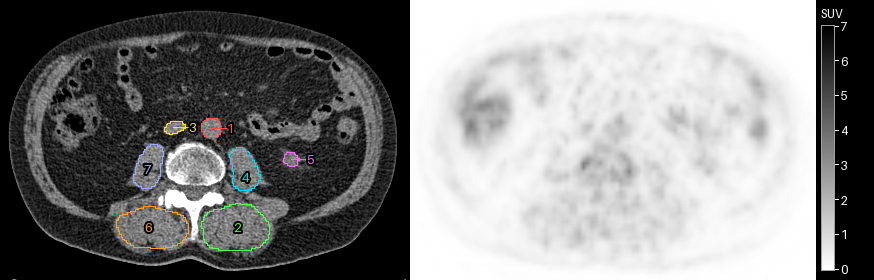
PET/CT with FDG, transverse slice; left: CT; right: PET, darker meaning more uptake.
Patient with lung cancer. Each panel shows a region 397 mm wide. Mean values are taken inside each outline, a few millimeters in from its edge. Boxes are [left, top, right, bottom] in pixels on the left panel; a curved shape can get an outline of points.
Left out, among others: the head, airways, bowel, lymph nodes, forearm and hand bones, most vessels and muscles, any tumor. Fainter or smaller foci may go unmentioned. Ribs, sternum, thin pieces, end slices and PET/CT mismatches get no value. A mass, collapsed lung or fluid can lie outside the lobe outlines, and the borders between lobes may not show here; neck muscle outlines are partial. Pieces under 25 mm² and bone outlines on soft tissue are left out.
The slice passes through the abdomen.
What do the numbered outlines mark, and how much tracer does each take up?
1: aorta, mean SUV 1.6
2: left paraspinal muscles, mean SUV 0.9
3: IVC
4: left psoas muscle, mean SUV 1.0
5: left kidney
6: right paraspinal muscles, mean SUV 1.0
7: right psoas muscle, mean SUV 0.9
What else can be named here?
Vertebrae (parts of two levels): [166, 144, 222, 185] and outline 169,191 183,194 190,201 198,201 209,194 219,195 223,200 201,207 197,215 197,232 192,236 192,219 188,210 173,204 167,206 166,194 and [158, 195, 163, 203]; mean SUV 1.7